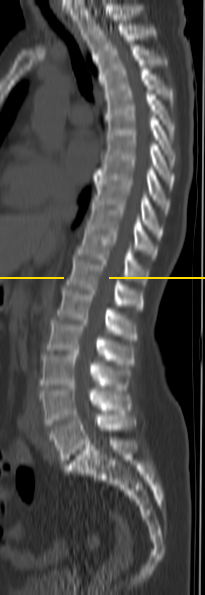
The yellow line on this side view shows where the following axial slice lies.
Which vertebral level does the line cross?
The line crosses the T12 vertebral body.
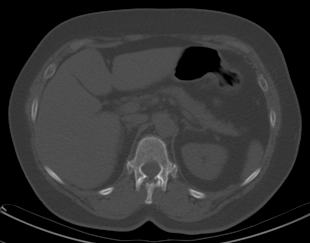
CT, axial slice, bone window.
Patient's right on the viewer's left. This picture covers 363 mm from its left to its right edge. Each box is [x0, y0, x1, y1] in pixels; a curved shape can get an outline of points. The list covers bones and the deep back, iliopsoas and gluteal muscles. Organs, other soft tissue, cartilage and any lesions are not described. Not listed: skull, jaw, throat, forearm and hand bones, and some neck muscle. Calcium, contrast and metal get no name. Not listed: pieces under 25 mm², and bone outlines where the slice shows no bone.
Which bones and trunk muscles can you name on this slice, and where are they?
Part of T11 at [145, 181, 160, 203]. The T12 vertebra is at [131, 137, 171, 190]. Left 9th rib at [270, 110, 275, 127]. Left 10th rib: [241, 169, 259, 185]. Left 11th rib at [189, 189, 204, 198]. Left 12th rib: [171, 164, 176, 177]. Right 9th rib: [31, 99, 36, 121]. Right 10th rib: [45, 167, 62, 183]. The right 11th rib is at [98, 188, 113, 194]. The right 12th rib is at [127, 162, 131, 173]. Left deep back muscles at [155, 185, 204, 218]. Right deep back muscles at [93, 183, 143, 216].